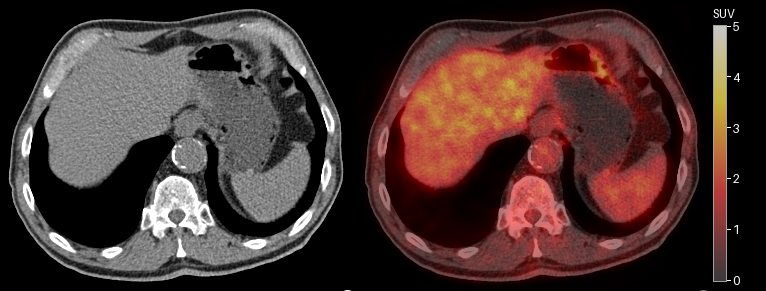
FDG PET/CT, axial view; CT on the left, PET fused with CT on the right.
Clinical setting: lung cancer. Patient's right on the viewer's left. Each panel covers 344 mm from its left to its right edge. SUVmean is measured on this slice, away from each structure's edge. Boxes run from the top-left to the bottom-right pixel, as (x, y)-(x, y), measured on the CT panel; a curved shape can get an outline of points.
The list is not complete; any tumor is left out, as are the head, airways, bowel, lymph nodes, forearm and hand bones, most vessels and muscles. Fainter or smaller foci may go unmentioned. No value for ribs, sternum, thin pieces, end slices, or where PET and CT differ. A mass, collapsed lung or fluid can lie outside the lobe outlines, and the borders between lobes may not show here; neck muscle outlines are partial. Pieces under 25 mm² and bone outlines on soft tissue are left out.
Lower chest and upper abdomen.
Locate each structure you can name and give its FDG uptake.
The liver is at (44, 45)-(197, 188), SUVmean about 2.3. Left lower lobe, outline (292, 70) (308, 85) (324, 119) (324, 155) (316, 191) (307, 208) (273, 234) (232, 231) (209, 203) (205, 178) (208, 145) (214, 149) (217, 191) (228, 208) (246, 221) (263, 226) (282, 221) (297, 208) (311, 184) (314, 158) (309, 145) (317, 137) (318, 127) (309, 109) (308, 93) (298, 86) (297, 76), SUVmean about 0.2. Right lower lobe, (29, 116)-(173, 246), SUVmean about 0.3. Spleen (231, 144)-(310, 221): SUVmean about 1.7. The stomach is at (188, 42)-(279, 174), SUVmean about 0.6. Aorta, (172, 138)-(207, 172), SUVmean about 1.6. Inferior vena cava at (138, 124)-(164, 138). Left deep back muscles (186, 232)-(242, 260): SUVmean about 0.8. The right deep back muscles are at (120, 236)-(174, 266), SUVmean about 0.8. Vertebrae (parts of two levels), (151, 176)-(205, 237) and (177, 239)-(185, 255), SUVmean about 1.7. The right ribs are at (44, 87)-(51, 95) and (21, 127)-(31, 154) and (23, 182)-(33, 209) and (142, 209)-(151, 228) and (49, 232)-(73, 251) and (101, 247)-(120, 257). The left ribs are at (322, 104)-(333, 131) and (322, 159)-(330, 188) and (200, 204)-(214, 224) and (291, 210)-(311, 234) and (245, 239)-(267, 248).